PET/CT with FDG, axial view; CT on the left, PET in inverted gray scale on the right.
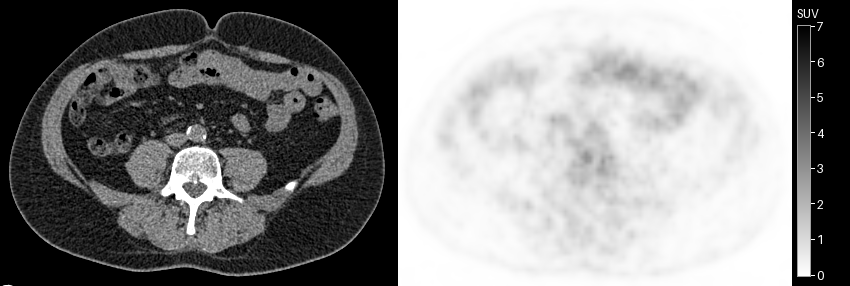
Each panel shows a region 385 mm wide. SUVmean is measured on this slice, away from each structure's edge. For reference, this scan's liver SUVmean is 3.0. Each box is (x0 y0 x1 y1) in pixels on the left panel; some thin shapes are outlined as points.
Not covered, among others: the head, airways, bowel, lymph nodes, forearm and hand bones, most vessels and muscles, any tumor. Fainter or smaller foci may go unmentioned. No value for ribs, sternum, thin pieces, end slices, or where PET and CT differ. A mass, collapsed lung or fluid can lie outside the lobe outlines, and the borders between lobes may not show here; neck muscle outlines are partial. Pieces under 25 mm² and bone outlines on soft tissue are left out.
Level of the iliac crests.
[{"structure": "aorta", "location": "(189 124 205 140)", "uptake": "SUVmean 1.8, below the liver"}, {"structure": "inferior vena cava", "location": "(166 132 186 145)"}, {"structure": "left deep back muscles", "location": "(200 201 263 250)", "uptake": "SUVmean 0.7"}, {"structure": "right deep back muscles", "location": "(121 200 186 246)", "uptake": "SUVmean 0.8"}, {"structure": "left psoas", "location": "(223 147 263 189)", "uptake": "SUVmean 0.6"}, {"structure": "right psoas", "location": "(129 141 169 185)", "uptake": "SUVmean 0.7"}, {"structure": "left ilium", "location": "(281 180 296 193)"}, {"structure": "vertebra", "location": "outline 189,147 211,150 219,163 223,188 242,200 216,194 211,200 203,200 194,215 192,234 187,233 190,204 185,199 177,199 174,193 163,194 172,174 173,160 178,152", "uptake": "SUVmean 1.8"}]